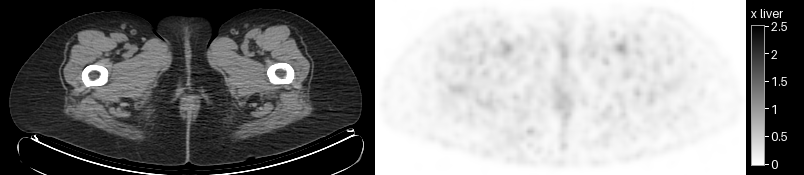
[18F]FDG PET/CT, axial slice; CT on the left, PET in inverted gray scale on the right.
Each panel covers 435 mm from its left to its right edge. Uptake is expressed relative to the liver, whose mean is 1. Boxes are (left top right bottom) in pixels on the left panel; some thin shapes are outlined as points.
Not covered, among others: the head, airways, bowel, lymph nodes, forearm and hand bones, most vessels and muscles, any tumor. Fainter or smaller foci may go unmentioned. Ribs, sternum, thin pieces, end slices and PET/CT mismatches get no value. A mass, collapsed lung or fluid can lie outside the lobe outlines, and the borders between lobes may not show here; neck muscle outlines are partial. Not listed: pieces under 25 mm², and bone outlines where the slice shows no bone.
Upper thighs.
The left gluteus maximus is at (239 93 308 136), mean uptake 0.2 times the liver's. The right gluteus maximus is at (69 98 140 138), mean uptake 0.2 times the liver's. Left femur, (267 63 293 84), mean uptake 0.2 times the liver's. The right femur is at (82 65 107 86), mean uptake 0.3 times the liver's.